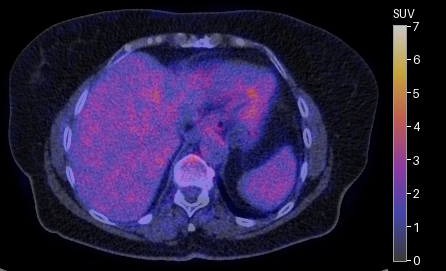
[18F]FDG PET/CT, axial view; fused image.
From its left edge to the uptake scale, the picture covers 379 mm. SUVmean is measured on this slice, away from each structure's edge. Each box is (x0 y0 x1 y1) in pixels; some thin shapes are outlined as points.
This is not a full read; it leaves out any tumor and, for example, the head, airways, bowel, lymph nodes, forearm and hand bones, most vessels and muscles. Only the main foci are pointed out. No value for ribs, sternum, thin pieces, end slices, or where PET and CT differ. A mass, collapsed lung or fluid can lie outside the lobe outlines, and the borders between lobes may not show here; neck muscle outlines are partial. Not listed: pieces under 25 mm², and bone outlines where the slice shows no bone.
Abdomen.
Anatomy and uptake:
Liver: (70 51 212 220); SUVmean about 2.2
Spleen: (237 147 296 209); SUVmean about 2.1
Stomach: (234 119 261 147)
Myocardium: (250 71 272 98)
Right ventricle: (222 62 255 89); SUVmean about 1.7
Aorta: (199 133 227 163); SUVmean about 1.8
Inferior vena cava: (174 111 198 130)
Left deep back muscles: (196 208 238 237); SUVmean about 0.9
Right deep back muscles: (142 208 184 238); SUVmean about 1.0
Sternum: (187 37 212 46)
Vertebrae (parts of three levels): (174 154 213 198) and (176 190 182 198) and (174 198 207 215) and (188 224 193 229); SUVmean about 2.4
Right ribs: (110 45 129 63) and (76 90 87 112) and (63 127 70 149) and (66 167 73 184) and (88 210 113 224) and (139 215 150 223)
Left ribs: (276 61 286 76) and (299 97 307 115) and (304 128 310 146) and (302 161 307 180) and (277 201 293 217) and (237 218 255 226)